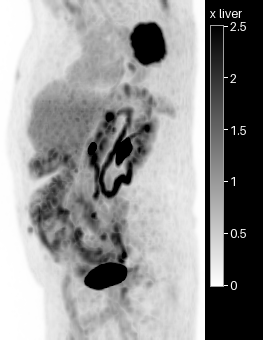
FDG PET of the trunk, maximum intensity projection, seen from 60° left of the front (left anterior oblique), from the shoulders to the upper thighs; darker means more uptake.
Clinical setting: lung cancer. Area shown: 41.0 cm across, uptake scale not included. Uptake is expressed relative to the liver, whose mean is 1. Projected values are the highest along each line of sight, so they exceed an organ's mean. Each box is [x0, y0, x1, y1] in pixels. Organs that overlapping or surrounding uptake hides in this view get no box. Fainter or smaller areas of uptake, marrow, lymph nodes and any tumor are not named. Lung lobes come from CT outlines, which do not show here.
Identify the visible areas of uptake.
| Structure | Location | Uptake |
|---|---|---|
| liver | [27, 79, 117, 178] | around 1.2 on the scale as projected |
| right kidney | [84, 107, 122, 173] | peak above the display maximum of 2.5 x liver |
| left kidney | [116, 114, 162, 175] | peak above the display maximum of 2.5 x liver |
| bladder | [81, 259, 129, 290] | peak above the display maximum of 2.5 x liver |
Increased uptake in the chest, left of the midline covers [128, 22, 167, 67] (peak above the display maximum of 2.5 x liver).
Further areas of uptake project over the abdomen or pelvis at [98, 127, 133, 198], [111, 232, 121, 245], [93, 162, 100, 183], [56, 207, 69, 215], [117, 247, 128, 259] and [74, 229, 83, 241]; highest among them: peak above the display maximum of 2.5 x liver.